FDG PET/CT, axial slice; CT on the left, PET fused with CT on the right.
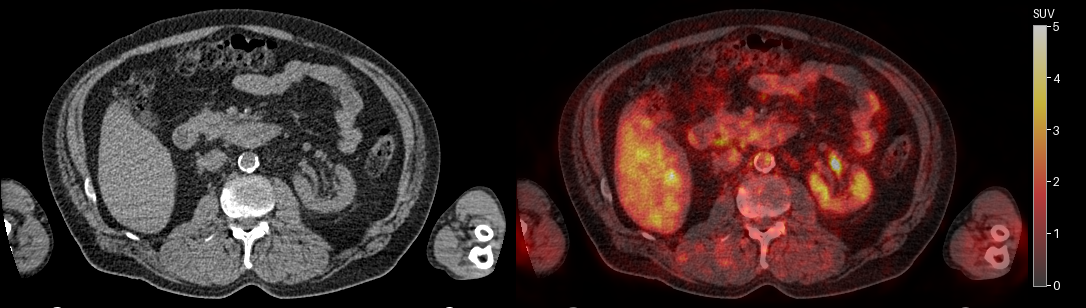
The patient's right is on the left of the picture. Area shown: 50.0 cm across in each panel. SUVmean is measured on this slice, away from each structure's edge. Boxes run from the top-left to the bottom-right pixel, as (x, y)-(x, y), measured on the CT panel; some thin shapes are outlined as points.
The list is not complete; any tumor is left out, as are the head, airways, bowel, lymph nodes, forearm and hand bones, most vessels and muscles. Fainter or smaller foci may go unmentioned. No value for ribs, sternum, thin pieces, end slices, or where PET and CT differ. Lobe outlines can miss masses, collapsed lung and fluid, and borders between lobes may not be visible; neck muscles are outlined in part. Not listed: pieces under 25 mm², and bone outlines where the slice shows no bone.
Abdominal level.
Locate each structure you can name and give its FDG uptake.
| Structure | Location | Uptake |
|---|---|---|
| gallbladder | (141, 113)-(154, 126) | - |
| left kidney | (294, 164)-(356, 212) | mean SUV 2.6 |
| liver | (98, 104)-(174, 232) | mean SUV 2.4 |
| pancreas | (194, 109)-(233, 140) | mean SUV 1.7 |
| aorta | (238, 152)-(259, 171) | mean SUV 2.1 |
| IVC | (203, 150)-(227, 169) | mean SUV 1.9 |
| left paraspinal muscles | (254, 233)-(323, 280) | mean SUV 1.0 |
| right paraspinal muscles | (164, 238)-(242, 281) | mean SUV 1.0 |
| left psoas muscle | (275, 181)-(299, 223) | mean SUV 0.6 |
| right psoas muscle | (194, 193)-(217, 228) | mean SUV 0.6 |
| vertebrae (parts of two levels) | (260, 222)-(268, 232) and outline (258, 227) (263, 234) (251, 242) (248, 256) (251, 266) (248, 268) (244, 263) (246, 255) (244, 241) (242, 238) (235, 237) (234, 229) (248, 233) | - |
| right ribs | (84, 178)-(94, 200) and (126, 232)-(137, 238) | - |
On PET there is increased uptake at (315, 158)-(323, 169), in or next to the left kidney (peak above the display maximum of SUV 5).